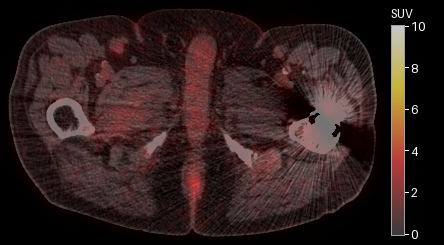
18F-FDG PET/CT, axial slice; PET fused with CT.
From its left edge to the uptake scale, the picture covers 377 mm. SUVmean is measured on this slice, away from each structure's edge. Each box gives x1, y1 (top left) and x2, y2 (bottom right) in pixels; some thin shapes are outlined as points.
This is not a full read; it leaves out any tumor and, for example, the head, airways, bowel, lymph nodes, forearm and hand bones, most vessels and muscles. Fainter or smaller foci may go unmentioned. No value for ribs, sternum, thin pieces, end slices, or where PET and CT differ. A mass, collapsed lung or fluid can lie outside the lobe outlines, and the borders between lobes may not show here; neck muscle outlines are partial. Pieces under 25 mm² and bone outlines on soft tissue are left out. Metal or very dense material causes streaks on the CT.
The slice passes through the pelvis.
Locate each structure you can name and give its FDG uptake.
[{"structure": "left gluteus maximus", "location": "x1=231 y1=166 x2=322 y2=220", "uptake": "SUVmean 0.7"}, {"structure": "right gluteus maximus", "location": "x1=57 y1=152 x2=151 y2=212", "uptake": "SUVmean 0.6"}, {"structure": "left inferior pubic (ischiopubic) ramus and ischium", "location": "outline 224,131 242,147 251,150 251,165 244,162 230,149 224,137"}, {"structure": "right inferior pubic (ischiopubic) ramus and ischium", "location": "x1=147 y1=132 x2=165 y2=154"}, {"structure": "left femur", "location": "x1=289 y1=107 x2=339 y2=154", "uptake": "SUVmean 0.7"}, {"structure": "right femur", "location": "x1=46 y1=97 x2=94 y2=139", "uptake": "SUVmean 0.5"}]